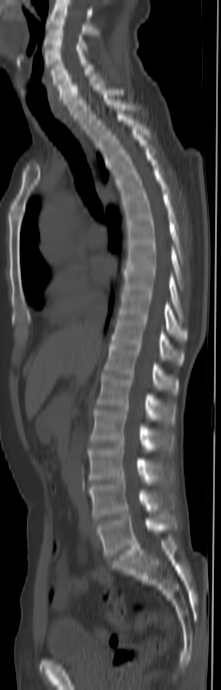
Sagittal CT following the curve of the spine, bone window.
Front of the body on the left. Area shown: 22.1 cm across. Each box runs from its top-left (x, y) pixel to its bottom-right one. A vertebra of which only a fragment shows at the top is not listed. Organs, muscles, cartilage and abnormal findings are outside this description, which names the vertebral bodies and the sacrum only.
C2 at (47, 0) to (68, 29) (cut by the top edge). C3 at (46, 28) to (62, 44). The C4 vertebra is at (46, 48) to (60, 64). C5 at (53, 65) to (65, 79). C6 at (60, 79) to (71, 94). C7: (65, 93) to (82, 109). T1: (75, 105) to (93, 125). T2: (90, 123) to (110, 141). The T3 vertebra is at (102, 139) to (122, 161). T4 at (112, 159) to (135, 180). The T5 vertebra is at (120, 179) to (143, 199). T6 at (125, 200) to (151, 220). T7 at (127, 224) to (155, 244). T8: (126, 245) to (156, 269). T9: (125, 270) to (155, 289). T10: (120, 295) to (150, 315). The T11 vertebra is at (111, 320) to (144, 344). T12: (106, 348) to (137, 374). L1: (98, 375) to (130, 404). L2: (92, 410) to (124, 439). L3: (89, 450) to (123, 479). L4 at (91, 484) to (126, 514). L5: (98, 518) to (132, 554). The sacrum and coccyx are at (112, 540) to (197, 669).